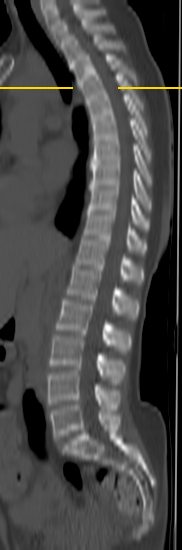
The yellow line on this side view shows where the following axial slice lies.
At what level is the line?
Level: T5.
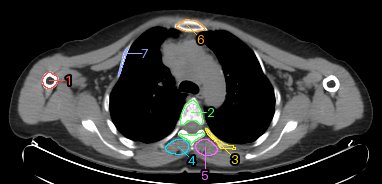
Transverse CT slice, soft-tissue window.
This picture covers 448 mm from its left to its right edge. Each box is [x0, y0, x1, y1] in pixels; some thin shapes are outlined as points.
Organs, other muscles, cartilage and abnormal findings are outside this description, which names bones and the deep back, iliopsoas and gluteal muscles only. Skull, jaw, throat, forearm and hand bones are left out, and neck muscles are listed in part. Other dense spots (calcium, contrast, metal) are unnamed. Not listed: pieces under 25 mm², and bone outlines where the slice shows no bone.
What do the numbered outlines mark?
1: right humerus
2: T5 vertebra
3: left 6th rib
4: right deep back muscles
5: left deep back muscles
6: sternum
7: right 2nd rib
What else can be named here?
Left 2nd rib: [255, 52, 264, 72]
Left 3rd rib: [275, 89, 279, 103]
Left 4th rib: [272, 111, 278, 125]
Left 5th rib: [254, 134, 267, 145]
Right 3rd rib: [105, 96, 108, 110]
Right 4th rib: [107, 120, 115, 133]
Right 5th rib: [120, 138, 133, 147]
Right 6th rib: [169, 128, 177, 137]
Left humerus: [323, 75, 338, 91]
Left scapula: outline 292,120 296,122 295,126 291,130 286,131 272,148 256,156 247,157 248,154 254,154 273,144 278,139 285,126
Right scapula: outline 85,120 90,120 93,123 101,137 107,143 121,150 130,150 131,154 126,155 109,146 97,133 88,129 83,124